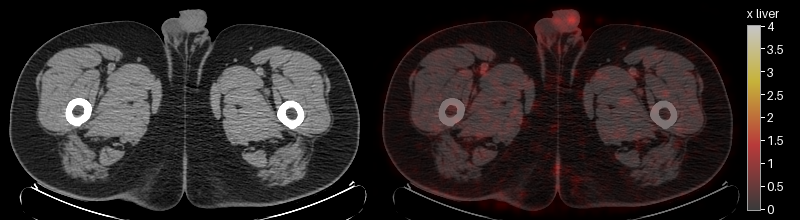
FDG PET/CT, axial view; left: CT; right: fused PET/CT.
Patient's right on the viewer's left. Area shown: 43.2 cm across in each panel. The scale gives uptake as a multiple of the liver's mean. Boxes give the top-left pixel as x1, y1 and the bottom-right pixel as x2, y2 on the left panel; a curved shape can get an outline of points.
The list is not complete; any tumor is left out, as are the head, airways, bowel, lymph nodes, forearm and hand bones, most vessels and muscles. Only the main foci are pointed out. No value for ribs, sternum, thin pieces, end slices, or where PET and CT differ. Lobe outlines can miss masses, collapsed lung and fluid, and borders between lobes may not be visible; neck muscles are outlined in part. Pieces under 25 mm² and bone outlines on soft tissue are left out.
Upper thighs.
Structures:
Left gluteus maximus: x1=264 y1=143 x2=304 y2=183; mean uptake 0.2 times the liver's
Right gluteus maximus: x1=63 y1=141 x2=100 y2=176; mean uptake 0.2 times the liver's
Left femur: x1=277 y1=100 x2=303 y2=128; mean uptake 0.2 times the liver's
Right femur: x1=65 y1=98 x2=91 y2=126; mean uptake 0.3 times the liver's